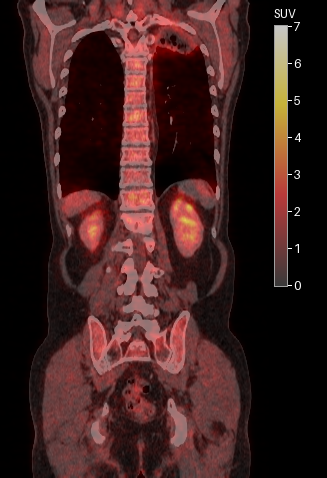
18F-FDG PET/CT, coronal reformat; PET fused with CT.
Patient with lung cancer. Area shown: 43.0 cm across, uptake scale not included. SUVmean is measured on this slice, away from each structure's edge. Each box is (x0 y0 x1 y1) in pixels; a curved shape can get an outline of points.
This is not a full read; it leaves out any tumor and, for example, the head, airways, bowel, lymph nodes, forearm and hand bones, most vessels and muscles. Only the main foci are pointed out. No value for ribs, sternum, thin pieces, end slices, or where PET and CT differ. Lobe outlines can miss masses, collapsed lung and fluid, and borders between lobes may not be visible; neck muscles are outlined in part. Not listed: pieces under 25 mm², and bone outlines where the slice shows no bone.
The plane lies in the back part of the trunk.
| Structure | Location | Uptake |
|---|---|---|
| left kidney | (169 199 203 256) | SUVmean about 2.7 |
| right kidney | (79 212 103 250) | SUVmean about 2.6 |
| liver | (63 189 100 216) | SUVmean about 1.8 |
| left lower lobe | (153 58 215 194) | SUVmean about 0.5 |
| right lower lobe | (59 62 122 198) | SUVmean about 0.5 |
| left upper lobe | (153 47 206 78) and (161 39 163 42) | SUVmean about 0.7 |
| right upper lobe | (69 32 119 78) | SUVmean about 0.5 |
| spleen | (177 178 214 209) | SUVmean about 1.0 |
| left deep back muscles | (133 0 152 16) and (155 294 175 310) | SUVmean about 1.6 |
| right deep back muscles | (90 276 124 325) and (108 0 127 20) | SUVmean about 1.1 |
| left gluteus maximus | (190 341 238 430) and (199 435 231 477) | SUVmean about 1.0 |
| right gluteus maximus | (43 336 88 477) | SUVmean about 0.9 |
| left gluteus medius | (186 319 201 363) | SUVmean about 0.9 |
| right gluteus medius | (82 326 86 342) | - |
| left psoas | (155 217 170 271) | SUVmean about 1.2 |
| right psoas | (113 217 119 241) | - |
| left ilium | (166 311 189 372) | SUVmean about 1.9 |
| left hip bone | (168 399 186 445) | SUVmean about 0.8 |
| right ilium | (87 315 107 374) | SUVmean about 1.8 |
| right ischium | (90 420 105 443) | - |
| right hip bone | (101 403 107 415) | - |
| sacrum | (104 332 149 368) and (146 328 170 368) | SUVmean about 1.5 |
| left scapula | outline 216,0 225,0 218,9 218,14 214,21 222,64 221,87 218,85 220,78 218,43 212,24 208,21 198,20 188,14 190,11 203,13 215,4 | SUVmean about 1.2 |
| right scapula | outline 35,0 43,0 45,12 52,24 73,22 71,25 59,29 53,37 50,56 53,85 51,85 49,70 51,37 45,24 40,20 33,8 | SUVmean about 0.8 |
| vertebrae (parts of 17 levels) | (127 0 131 5) and (126 11 137 21) and (136 15 149 29) and (111 19 129 35) and (122 34 148 55) and (124 58 146 74) and (124 75 144 89) and (123 92 145 108) and (122 109 147 125) and (122 127 149 143) and (120 146 151 164) and (119 167 151 186) and (120 189 154 209) and (120 214 152 233) and (143 238 152 250) and (114 240 131 254) and (120 259 135 293) and (142 262 162 295) and (106 266 109 271) and (117 285 122 293) and (150 285 156 295) and (122 296 152 314) and (155 309 158 316) and (119 315 154 331) | SUVmean about 2.1 |
| right ribs | outline 105,21 109,22 110,27 89,31 84,35 78,36 72,42 73,36 77,32 80,32 81,30 93,30 95,26 and (112 37 121 44) and (63 51 71 61) and (120 52 124 61) and (61 69 67 78) and (59 88 66 96) and (59 107 64 117) and (54 127 60 140) and (54 154 58 164) and (57 186 60 198) and (66 225 70 235) | - |
| left ribs | (153 15 167 23) and (181 24 194 33) and (147 36 153 42) and (201 45 207 55) and (207 67 213 76) and (210 86 215 95) and (211 105 217 115) and (213 127 218 136) and (214 150 218 162) and (216 186 218 198) and (212 227 215 237) | - |
Increased uptake in or close to the left kidney lies at (182 217 193 224) and (187 204 190 209); highest among them: peak SUV 4.7 in this picture.